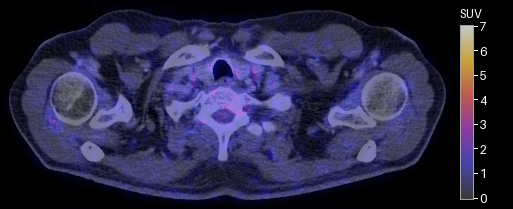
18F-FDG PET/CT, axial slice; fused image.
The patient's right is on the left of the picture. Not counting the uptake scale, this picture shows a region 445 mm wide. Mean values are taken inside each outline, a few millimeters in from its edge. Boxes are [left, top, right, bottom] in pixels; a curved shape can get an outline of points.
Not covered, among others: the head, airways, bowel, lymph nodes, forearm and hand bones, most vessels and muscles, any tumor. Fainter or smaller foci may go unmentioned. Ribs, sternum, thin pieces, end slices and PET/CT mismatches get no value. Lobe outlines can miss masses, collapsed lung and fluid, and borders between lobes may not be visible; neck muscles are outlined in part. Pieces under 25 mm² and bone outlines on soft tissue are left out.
Lower neck and top of the chest.
[{"structure": "left thyroid lobe", "location": "[221, 53, 249, 80]", "uptake": "SUVmean 1.5"}, {"structure": "right thyroid lobe", "location": "[196, 55, 220, 83]", "uptake": "SUVmean 1.1"}, {"structure": "left deep back muscles", "location": "[230, 129, 260, 156]", "uptake": "SUVmean 0.9"}, {"structure": "right deep back muscles", "location": "[189, 126, 217, 153]", "uptake": "SUVmean 0.9"}, {"structure": "left clavicle", "location": "[244, 45, 283, 67]", "uptake": "SUVmean 0.8"}, {"structure": "right clavicle", "location": "[163, 45, 209, 70]", "uptake": "SUVmean 0.8"}, {"structure": "left humerus", "location": "[362, 72, 407, 121]", "uptake": "SUVmean 0.4"}, {"structure": "right humerus", "location": "[51, 72, 97, 126]", "uptake": "SUVmean 0.3"}, {"structure": "left scapula", "location": "[328, 106, 377, 128] and [358, 140, 376, 161]", "uptake": "SUVmean 0.7"}, {"structure": "right scapula", "location": "[87, 95, 132, 128] and [81, 141, 103, 160]", "uptake": "SUVmean 0.8"}, {"structure": "vertebrae (parts of two levels)", "location": "outline 218,88 236,92 242,106 240,111 248,117 245,124 229,134 225,159 218,158 220,137 217,131 206,122 193,119 201,110 206,95 and [247, 123, 260, 133]", "uptake": "SUVmean 1.6"}, {"structure": "right rib", "location": "outline 199,95 199,103 183,111 179,118 173,119 170,116 167,108 170,107 172,102 185,103 186,105"}, {"structure": "left ribs", "location": "[266, 95, 289, 110] and [262, 122, 273, 130]"}]